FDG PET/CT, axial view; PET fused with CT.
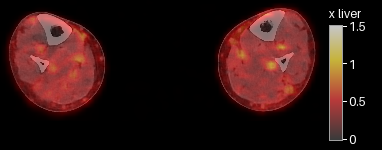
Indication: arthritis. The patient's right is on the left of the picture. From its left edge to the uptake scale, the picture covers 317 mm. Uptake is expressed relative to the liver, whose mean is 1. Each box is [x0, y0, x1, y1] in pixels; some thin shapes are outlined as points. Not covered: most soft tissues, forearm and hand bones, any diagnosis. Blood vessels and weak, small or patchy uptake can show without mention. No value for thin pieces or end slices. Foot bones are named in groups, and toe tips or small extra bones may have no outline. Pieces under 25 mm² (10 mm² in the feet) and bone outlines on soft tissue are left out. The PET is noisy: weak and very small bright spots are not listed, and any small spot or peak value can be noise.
The slice passes through the lower legs.
On this slice:
Left fibula: [276, 53, 292, 70]
Right fibula: [32, 56, 48, 72]
Left tibia: [250, 10, 284, 41]; mean uptake 0.1 times the liver's
Right tibia: [38, 13, 71, 46]; mean uptake 0.2 times the liver's